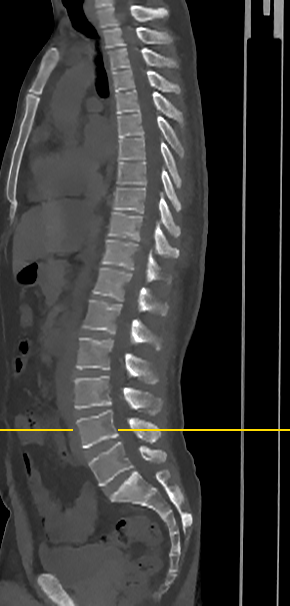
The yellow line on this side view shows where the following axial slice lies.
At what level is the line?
The line runs through the body of L4.
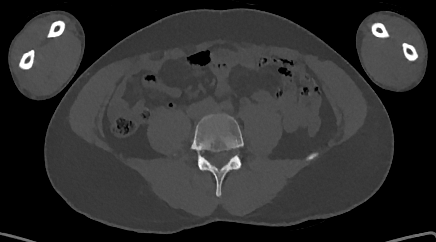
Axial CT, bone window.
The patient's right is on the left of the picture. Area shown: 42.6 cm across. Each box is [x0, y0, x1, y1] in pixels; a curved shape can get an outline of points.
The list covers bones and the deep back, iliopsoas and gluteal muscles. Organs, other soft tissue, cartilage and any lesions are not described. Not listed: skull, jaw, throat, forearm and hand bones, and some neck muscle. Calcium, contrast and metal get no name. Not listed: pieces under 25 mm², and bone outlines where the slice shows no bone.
L4 vertebra at [192, 114, 243, 152] and outline 235,157 240,162 240,169 230,170 226,174 220,187 220,196 216,196 215,177 211,172 198,170 199,159 220,171. The left ilium is at [299, 147, 324, 164]. Left deep back muscles at [225, 162, 285, 211]. Right deep back muscles at [154, 165, 213, 211]. Left psoas: [240, 105, 279, 151]. Right psoas at [148, 109, 191, 150].